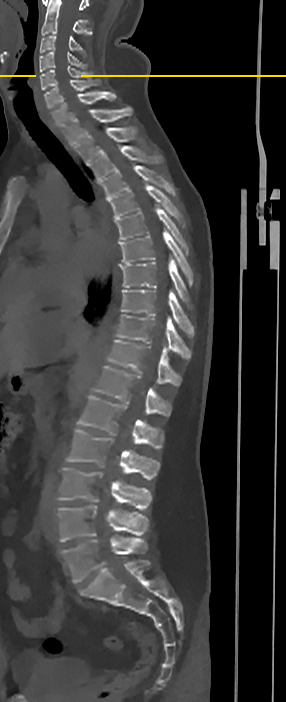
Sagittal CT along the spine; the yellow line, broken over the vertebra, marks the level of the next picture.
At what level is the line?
The line crosses the C5 vertebral body.
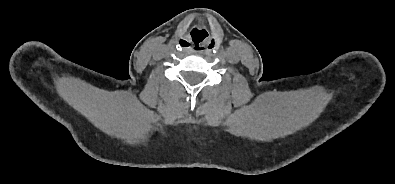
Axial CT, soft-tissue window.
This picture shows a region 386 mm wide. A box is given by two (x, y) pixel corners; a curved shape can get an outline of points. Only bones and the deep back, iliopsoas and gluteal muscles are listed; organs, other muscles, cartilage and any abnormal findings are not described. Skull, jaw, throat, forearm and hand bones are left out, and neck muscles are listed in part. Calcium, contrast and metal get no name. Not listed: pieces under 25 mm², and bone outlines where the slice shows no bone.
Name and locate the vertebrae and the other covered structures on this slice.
C5: outline (171, 54) (177, 59) (198, 54) (208, 64) (218, 59) (210, 69) (226, 68) (219, 73) (221, 81) (218, 84) (202, 87) (196, 94) (193, 109) (190, 93) (184, 85) (168, 79) (164, 71) (168, 68) (175, 70) (191, 88) (198, 87) (208, 74) (200, 70) (177, 69) (179, 62) (176, 59) (173, 64) (165, 64) (170, 61).